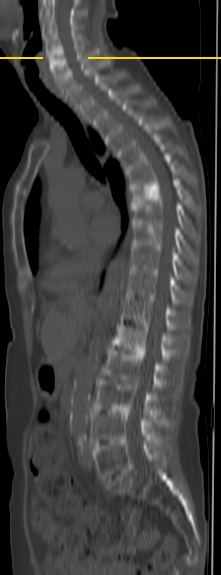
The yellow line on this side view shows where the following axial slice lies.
The slice is at C5.
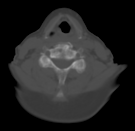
Transverse CT slice, bone window.
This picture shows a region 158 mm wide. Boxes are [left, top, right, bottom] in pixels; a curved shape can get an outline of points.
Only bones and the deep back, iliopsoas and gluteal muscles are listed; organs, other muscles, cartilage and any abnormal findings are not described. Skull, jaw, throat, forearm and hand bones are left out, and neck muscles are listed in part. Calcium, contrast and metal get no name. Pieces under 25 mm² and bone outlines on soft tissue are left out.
Labeled structures:
C5: [39, 44, 85, 72]
Part of C6: outline 45,56 59,69 68,68 74,61 81,60 68,69 63,83 60,84 56,70 43,59
Part of C7: [57, 92, 62, 97]
Left paraspinal muscles (part): [68, 80, 81, 92]
Right paraspinal muscles (part): [42, 81, 51, 88]